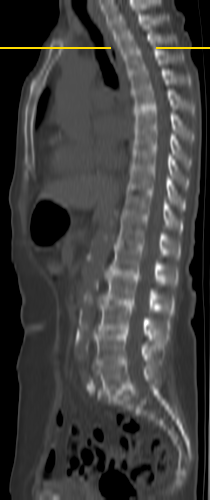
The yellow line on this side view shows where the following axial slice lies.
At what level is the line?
Level: T3.
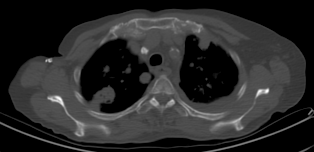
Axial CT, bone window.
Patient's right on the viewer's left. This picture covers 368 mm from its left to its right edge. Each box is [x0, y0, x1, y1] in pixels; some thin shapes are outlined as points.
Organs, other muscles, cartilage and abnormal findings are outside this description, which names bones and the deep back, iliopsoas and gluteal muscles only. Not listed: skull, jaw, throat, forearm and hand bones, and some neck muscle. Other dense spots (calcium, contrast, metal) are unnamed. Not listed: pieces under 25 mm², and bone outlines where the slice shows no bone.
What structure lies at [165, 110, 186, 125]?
Left paraspinal muscles.
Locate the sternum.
At [134, 17, 178, 30].
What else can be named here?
Right clavicle: [127, 27, 142, 37]
Left rib 2: [230, 52, 239, 65]
Right scapula: outline 50,94 58,94 69,113 75,118 85,123 100,121 108,127 108,132 95,126 88,126 82,135 77,135 74,132 74,122 60,104 48,99
T3: [151, 75, 174, 94] and [151, 102, 171, 112]
Left rib 3: [237, 84, 245, 98]
Right rib 1: [100, 30, 114, 44]
Right rib 3: [75, 92, 83, 102]
Left scapula: outline 259,88 268,88 268,92 256,98 253,106 242,118 243,127 241,129 237,129 232,124 212,127 216,121 230,120 244,113 251,106
Right paraspinal muscles: [134, 111, 157, 126]
Left rib 4: outline 176,94 196,111 224,114 215,120 189,114 175,99
Left rib 1: [198, 25, 202, 33]
Part of T4: [137, 98, 157, 112] and [177, 108, 187, 115] and [167, 99, 174, 104]
Right rib 4: outline 148,92 150,93 149,97 136,109 114,119 100,117 91,111 105,114 118,113 137,103
Right rib 2: [74, 69, 79, 83]